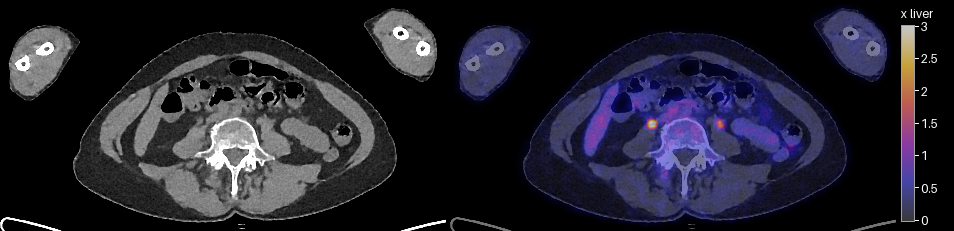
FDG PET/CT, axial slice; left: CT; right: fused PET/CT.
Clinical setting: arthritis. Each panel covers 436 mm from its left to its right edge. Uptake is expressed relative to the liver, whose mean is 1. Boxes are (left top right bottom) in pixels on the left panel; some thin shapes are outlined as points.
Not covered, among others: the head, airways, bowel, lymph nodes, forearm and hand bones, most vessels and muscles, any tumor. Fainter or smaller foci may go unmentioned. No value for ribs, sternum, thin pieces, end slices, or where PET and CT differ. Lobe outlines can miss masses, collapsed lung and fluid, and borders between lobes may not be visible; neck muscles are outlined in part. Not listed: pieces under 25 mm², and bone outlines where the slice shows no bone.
Abdominal level.
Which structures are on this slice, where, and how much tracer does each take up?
Structures:
Liver: (134 85 167 154); mean uptake on this slice 1.0 times the whole liver's mean
Left common iliac artery: (233 106 242 114)
Right common iliac artery: (221 107 228 112)
Left deep back muscles: (241 166 302 211); mean uptake 0.2 times the liver's
Right deep back muscles: (166 167 229 212); mean uptake 0.3 times the liver's
Left psoas: (259 120 288 155); mean uptake 0.3 times the liver's
Right psoas: (176 126 206 155); mean uptake 0.2 times the liver's
Vertebrae (parts of two levels): outline 227,119 249,123 259,147 272,157 262,164 256,161 255,167 247,162 240,168 235,194 231,194 233,175 223,161 211,164 196,156 197,152 210,148 214,126 and (216 163 221 168); mean uptake 0.7 times the liver's
Further areas of uptake in the abdomen or pelvis: (198 120 206 127); peak above 3 times the liver's mean, the top of the scale.